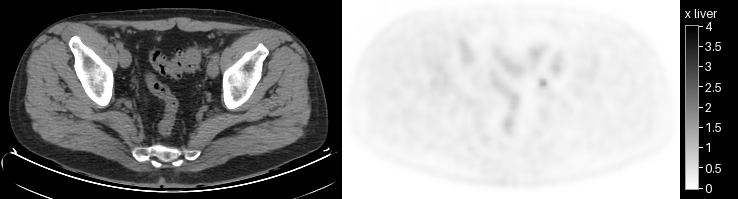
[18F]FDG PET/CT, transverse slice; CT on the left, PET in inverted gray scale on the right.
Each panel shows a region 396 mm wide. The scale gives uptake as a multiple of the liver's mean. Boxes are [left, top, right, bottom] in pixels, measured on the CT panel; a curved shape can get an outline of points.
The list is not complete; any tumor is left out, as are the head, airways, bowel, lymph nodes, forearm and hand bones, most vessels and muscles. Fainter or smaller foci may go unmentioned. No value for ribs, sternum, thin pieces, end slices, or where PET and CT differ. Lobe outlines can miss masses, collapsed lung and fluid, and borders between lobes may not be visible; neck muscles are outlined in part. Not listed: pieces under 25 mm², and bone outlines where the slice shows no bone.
Pelvis.
[{"structure": "left external iliac artery", "location": "[212, 54, 218, 61]"}, {"structure": "right external iliac artery", "location": "[116, 43, 122, 51]"}, {"structure": "left external iliac vein", "location": "[207, 59, 217, 76]"}, {"structure": "right external iliac vein", "location": "[119, 50, 130, 66]"}, {"structure": "left gluteus maximus", "location": "[198, 114, 304, 167]", "uptake": "mean uptake 0.2 times the liver's"}, {"structure": "right gluteus maximus", "location": "outline 30,103 71,120 92,125 108,134 121,143 132,163 123,165 100,153 68,147 46,139 31,120 28,110", "uptake": "mean uptake 0.2 times the liver's"}, {"structure": "left gluteus medius", "location": "[246, 54, 306, 120]", "uptake": "mean uptake 0.2 times the liver's"}, {"structure": "right gluteus medius", "location": "[28, 49, 67, 110]", "uptake": "mean uptake 0.3 times the liver's"}, {"structure": "left gluteus minimus", "location": "outline 280,50 286,56 276,78 257,101 249,103 267,71 272,55", "uptake": "mean uptake 0.2 times the liver's"}, {"structure": "right gluteus minimus", "location": "outline 54,42 60,43 64,48 69,67 87,99 74,94 59,75 52,60 51,45", "uptake": "mean uptake 0.3 times the liver's"}, {"structure": "left iliopsoas", "location": "[219, 30, 276, 68]", "uptake": "mean uptake 0.2 times the liver's"}, {"structure": "right iliopsoas", "location": "[63, 25, 116, 66]", "uptake": "mean uptake 0.3 times the liver's"}, {"structure": "left ilium", "location": "[223, 44, 268, 108]", "uptake": "mean uptake 0.3 times the liver's"}, {"structure": "right ilium", "location": "[69, 37, 112, 105]", "uptake": "mean uptake 0.5 times the liver's"}, {"structure": "sacrum", "location": "[132, 146, 182, 166] and [184, 151, 199, 159]", "uptake": "mean uptake 0.2 times the liver's"}]